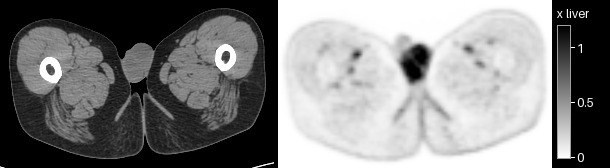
FDG PET/CT, transverse slice; left: CT; right: PET, darker meaning more uptake.
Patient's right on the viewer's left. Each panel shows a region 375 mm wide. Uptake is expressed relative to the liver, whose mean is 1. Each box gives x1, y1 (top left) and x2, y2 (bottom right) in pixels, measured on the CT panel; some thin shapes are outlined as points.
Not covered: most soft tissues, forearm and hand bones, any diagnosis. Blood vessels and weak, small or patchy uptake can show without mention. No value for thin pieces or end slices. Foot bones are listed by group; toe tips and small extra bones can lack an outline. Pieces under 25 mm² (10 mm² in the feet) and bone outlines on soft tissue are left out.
Thighs.
| Structure | Location | Uptake |
|---|---|---|
| left gluteus maximus | x1=209 y1=95 x2=232 y2=123 | mean uptake 0.1 times the liver's |
| right gluteus maximus | x1=51 y1=113 x2=86 y2=138 | mean uptake 0.1 times the liver's |
| left femur | x1=215 y1=44 x2=235 y2=70 | mean uptake 0.1 times the liver's |
| right femur | x1=39 y1=56 x2=61 y2=83 | mean uptake 0.1 times the liver's |